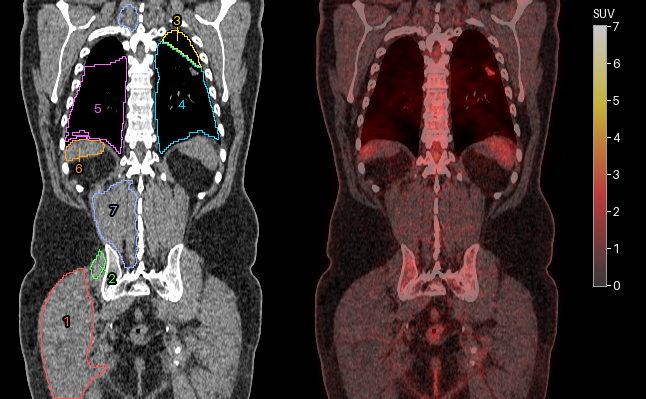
18F-FDG PET/CT, coronal view; CT on the left, PET fused with CT on the right.
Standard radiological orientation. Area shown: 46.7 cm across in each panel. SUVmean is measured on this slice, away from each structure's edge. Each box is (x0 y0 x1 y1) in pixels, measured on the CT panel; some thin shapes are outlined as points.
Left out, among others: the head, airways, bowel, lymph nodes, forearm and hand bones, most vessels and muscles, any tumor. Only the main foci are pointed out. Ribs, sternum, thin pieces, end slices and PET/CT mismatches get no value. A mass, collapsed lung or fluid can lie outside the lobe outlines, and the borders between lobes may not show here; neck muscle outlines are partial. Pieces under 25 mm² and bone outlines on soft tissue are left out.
The plane lies in the back part of the trunk.
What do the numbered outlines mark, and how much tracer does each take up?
1: right gluteus maximus, SUVmean 0.6
2: right gluteus medius, SUVmean 0.5
3: left upper lobe, SUVmean 0.6
4: left lower lobe, SUVmean 0.7
5: right lower lobe, SUVmean 0.7
6: liver
7: right deep back muscles, SUVmean 0.7
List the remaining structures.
Right upper lobe: (85 37 123 65); SUVmean 0.6
Spleen: (177 137 217 169); SUVmean 1.6
Left deep back muscles: (143 178 184 267) and (143 2 163 29); SUVmean 0.7
Left gluteus maximus: (192 279 238 398); SUVmean 0.6
Left gluteus medius: (181 249 204 301); SUVmean 0.7
Left ilium: (162 244 182 301); SUVmean 1.5
Left ischium: (174 347 179 353) and (173 360 177 364)
Right ilium: (101 244 121 301); SUVmean 1.7
Sacrum: outline 140,262 143,264 142,271 145,273 151,270 154,270 155,273 161,272 161,282 168,287 167,299 159,295 157,288 148,278 143,276 142,272 139,272 136,278 126,283 123,287 122,295 112,297 113,285 122,278 124,273 130,273 133,270 134,273 and (127 283 149 295); SUVmean 1.4
Left scapula: outline 221,0 234,0 234,3 228,7 218,24 223,49 223,78 227,92 226,100 222,98 224,91 222,76 223,56 218,34 212,25 201,23 196,18 197,15 205,21 214,21 221,8; SUVmean 0.8
Right scapula: outline 59,0 62,0 65,4 67,4 68,20 76,28 77,26 83,26 84,24 86,24 91,17 93,18 87,27 82,27 79,31 78,29 74,29 64,45 61,54 58,81 56,84 56,100 55,102 52,102 51,96 59,70 60,52 68,35 68,24 66,23 59,7 57,6 57,2; SUVmean 0.8
Vertebrae (parts of 17 levels): (140 4 142 10) and (139 15 142 21) and (137 24 143 33) and (122 26 156 42) and (130 43 136 51) and (144 43 149 51) and (144 54 148 59) and (130 60 150 72) and (129 75 150 87) and (128 90 152 102) and (127 103 152 117) and (127 118 153 132) and (129 135 151 147) and (141 150 152 173) and (127 152 139 173) and (126 167 130 177) and (149 169 154 177) and (160 172 164 179) and (138 176 142 192) and (138 199 140 213) and (138 215 142 229) and (139 232 142 246) and (137 249 142 258); SUVmean 2.0
Right ribs: (88 26 120 40) and (123 41 128 50) and (80 49 88 57) and (127 54 130 63) and (74 64 81 74) and (71 81 78 91) and (66 97 72 108) and (61 116 65 126) and (60 139 64 149) and (120 155 126 164) and (62 163 67 171) and (76 185 81 190)
Left ribs: (169 19 187 27) and (158 28 164 35) and (192 37 201 46) and (151 41 156 50) and (200 54 206 63) and (149 54 152 63) and (205 69 211 80) and (209 88 215 98) and (214 105 219 115) and (218 126 223 136) and (152 135 154 141) and (221 150 225 160) and (152 154 157 160) and (216 172 220 183) and (199 193 204 198)